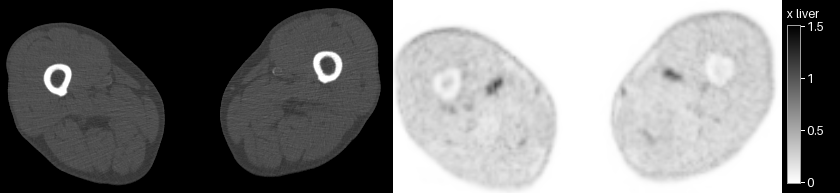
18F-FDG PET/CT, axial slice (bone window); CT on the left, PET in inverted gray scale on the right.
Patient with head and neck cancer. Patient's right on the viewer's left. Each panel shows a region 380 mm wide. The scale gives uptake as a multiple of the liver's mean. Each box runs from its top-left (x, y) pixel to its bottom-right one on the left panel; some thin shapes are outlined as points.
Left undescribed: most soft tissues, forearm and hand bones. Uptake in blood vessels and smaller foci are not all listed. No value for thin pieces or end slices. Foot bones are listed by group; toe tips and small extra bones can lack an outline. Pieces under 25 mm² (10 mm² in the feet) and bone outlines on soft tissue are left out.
Thighs.
Left femur, (312, 50) to (342, 83), mean uptake 0.1 times the liver's. The right femur is at (43, 62) to (71, 97), mean uptake 0.2 times the liver's.